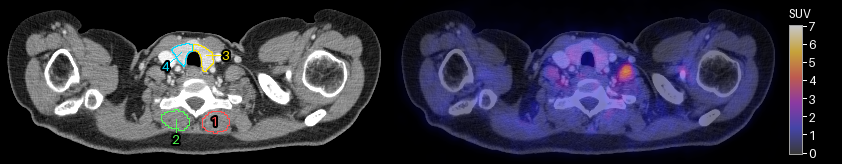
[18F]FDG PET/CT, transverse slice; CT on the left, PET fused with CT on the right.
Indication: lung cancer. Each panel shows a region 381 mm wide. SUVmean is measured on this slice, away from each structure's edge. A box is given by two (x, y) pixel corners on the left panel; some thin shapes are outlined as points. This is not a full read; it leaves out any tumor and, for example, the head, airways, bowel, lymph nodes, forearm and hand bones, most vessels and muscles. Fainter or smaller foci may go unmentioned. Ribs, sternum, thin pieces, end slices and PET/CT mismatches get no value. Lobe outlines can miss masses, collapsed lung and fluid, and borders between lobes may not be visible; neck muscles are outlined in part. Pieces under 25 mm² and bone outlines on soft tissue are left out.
Lower neck and top of the chest.
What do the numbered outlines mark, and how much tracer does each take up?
1: left deep back muscles, SUVmean about 1.3
2: right deep back muscles, SUVmean about 1.1
3: left thyroid lobe, SUVmean about 2.0
4: right thyroid lobe, SUVmean about 2.0
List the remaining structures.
Left clavicle: (257, 72)-(290, 103); SUVmean about 0.7
Right clavicle: (85, 89)-(105, 108)
Left humerus: (302, 50)-(346, 96); SUVmean about 0.3
Right humerus: (44, 49)-(80, 93); SUVmean about 0.3
Left scapula: (305, 109)-(324, 126) and (285, 70)-(290, 82)
Right scapula: (56, 99)-(82, 115)
Vertebra: outline (204, 86) (209, 88) (214, 98) (229, 101) (230, 107) (210, 108) (197, 117) (181, 105) (161, 108) (164, 98) (177, 97) (184, 89) (197, 92)
Right rib: (154, 98)-(160, 102)
Left rib: (215, 89)-(241, 102)
There is a focus of increased uptake in the lower neck, left of the midline (peak SUV 4.9 in this picture), at (227, 66)-(236, 76).